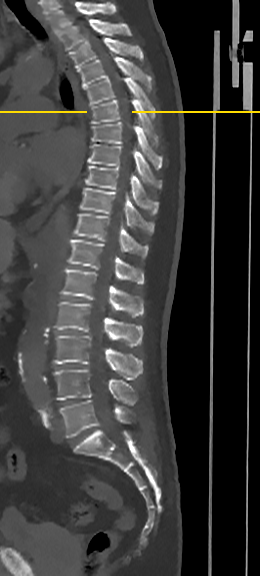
The yellow line on this side view shows where the following axial slice lies.
The line runs through the body of T6.
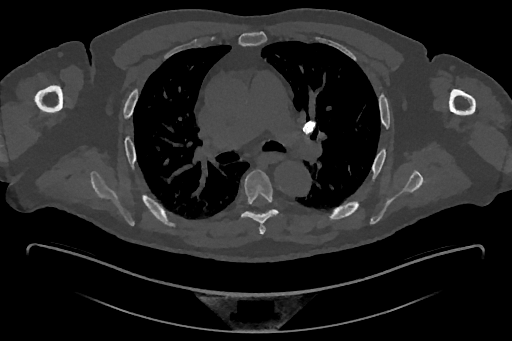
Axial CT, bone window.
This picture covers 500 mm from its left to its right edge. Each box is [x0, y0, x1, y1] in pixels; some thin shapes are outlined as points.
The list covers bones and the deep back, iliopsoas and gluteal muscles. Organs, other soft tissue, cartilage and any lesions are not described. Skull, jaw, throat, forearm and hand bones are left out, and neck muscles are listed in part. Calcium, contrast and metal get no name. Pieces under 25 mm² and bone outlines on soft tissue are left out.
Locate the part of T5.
At [259, 227, 264, 234].
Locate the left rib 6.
At [329, 202, 357, 220].
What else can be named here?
Right rib 6: outline 143,196 160,205 165,211 166,218 174,226 169,226 155,217 155,214 144,203
T6: [244, 170, 274, 203] and [242, 210, 277, 223]
Left rib 5: [372, 150, 385, 180]
Right rib 4: [124, 90, 137, 118]
Left rib 3: [317, 37, 356, 60]
Right paraspinal muscles: [217, 219, 257, 238]
Left rib 4: [378, 94, 390, 129]
Right scapula: outline 92,172 97,173 103,183 115,193 122,208 131,218 131,226 112,201 96,194 90,181
Right rib 5: [124, 137, 136, 169]
Sternum: [238, 31, 267, 46]
Left paraspinal muscles: [268, 216, 307, 235]
Left scapula: outline 414,172 423,176 420,188 412,194 396,198 387,207 383,217 373,223 371,219 375,218 385,204 404,189
Left humerus: [450, 89, 476, 115]
Right humerus: [34, 84, 63, 112]
Right rib 3: [164, 39, 199, 58]